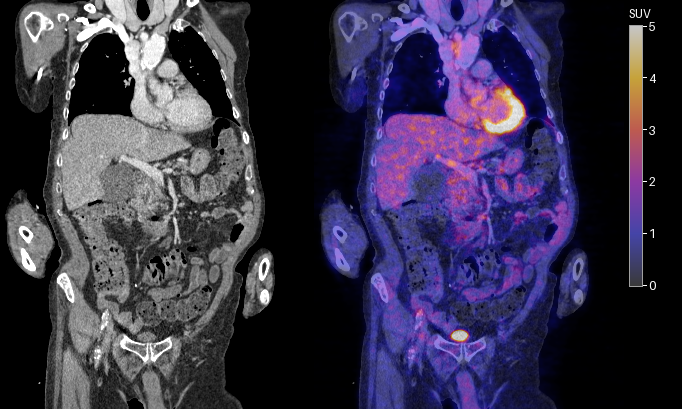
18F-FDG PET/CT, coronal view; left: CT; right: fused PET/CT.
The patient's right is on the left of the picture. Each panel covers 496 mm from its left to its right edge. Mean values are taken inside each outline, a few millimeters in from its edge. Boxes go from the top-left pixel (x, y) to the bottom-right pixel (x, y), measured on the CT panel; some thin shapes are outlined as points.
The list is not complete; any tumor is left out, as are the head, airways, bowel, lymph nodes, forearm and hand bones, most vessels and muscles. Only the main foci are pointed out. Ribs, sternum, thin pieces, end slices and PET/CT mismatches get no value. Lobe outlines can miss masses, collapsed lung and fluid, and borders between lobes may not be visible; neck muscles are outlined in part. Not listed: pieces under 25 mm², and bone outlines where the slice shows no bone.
The plane lies in the middle of the trunk.
Anatomy and uptake:
- Urinary bladder: (137, 332) to (154, 341); peak above SUV 5, the top of the scale
- Gallbladder: (99, 166) to (128, 200); SUVmean 0.6
- Liver: (62, 114) to (189, 210); SUVmean 1.9
- Right lower lobe: (68, 65) to (130, 122); SUVmean 0.5
- Right middle lobe: (106, 68) to (134, 103); SUVmean 0.8
- Left upper lobe: (168, 27) to (233, 120); SUVmean 0.6
- Right upper lobe: (80, 33) to (128, 73); SUVmean 0.5
- Pancreas: (142, 174) to (163, 210) and (160, 160) to (188, 172); SUVmean 1.8
- Stomach: (189, 149) to (210, 174); SUVmean 1.7
- Left thyroid lobe: (144, 0) to (163, 24); SUVmean 1.3
- Right thyroid lobe: (124, 0) to (141, 30); SUVmean 1.1
- Myocardium: outline (187, 86) (196, 89) (205, 97) (210, 104) (211, 118) (210, 122) (197, 131) (179, 132) (164, 123) (164, 113) (173, 123) (179, 126) (194, 125) (204, 117) (204, 108) (193, 95) (189, 93) (179, 94) (180, 89); SUVmean 4.8
- Right atrium: (129, 89) to (159, 123); SUVmean 2.0
- Left ventricle: (164, 94) to (203, 125); SUVmean 3.0
- Aorta: (142, 35) to (170, 102); SUVmean 1.7
- Right external iliac or femoral artery: (98, 311) to (107, 340)
- Right femoral artery: (94, 346) to (99, 356)
- Right external iliac or femoral vein: (101, 320) to (113, 352)
- Portal and splenic vein: outline (122, 154) (159, 170) (164, 168) (172, 170) (164, 172) (163, 178) (156, 180) (135, 165) (120, 160) (119, 156); SUVmean 2.1
- Pulmonary artery: (157, 59) to (177, 77); SUVmean 1.4
- Right iliopsoas: (71, 293) to (98, 349); SUVmean 1.1
- Left pubic bone: (150, 337) to (170, 360); SUVmean 1.4
- Right pubic bone: (120, 335) to (147, 360); SUVmean 1.3
- Right ilium: (57, 273) to (73, 302); SUVmean 1.3
- Left clavicle: (187, 0) to (197, 7)
- Right clavicle: (84, 3) to (94, 12)
- Right humerus: (24, 11) to (52, 42); SUVmean 0.6
- Right scapula: (57, 13) to (67, 20)
- Right ribs: (101, 24) to (111, 32) and (81, 43) to (87, 50) and (73, 63) to (78, 73) and (70, 78) to (75, 87) and (65, 91) to (69, 99) and (63, 108) to (67, 118) and (63, 130) to (67, 138) and (57, 154) to (61, 165) and (56, 183) to (61, 192)
- Left ribs: (175, 19) to (188, 30) and (198, 32) to (204, 40) and (212, 50) to (217, 58) and (220, 69) to (225, 79) and (226, 89) to (230, 97) and (232, 108) to (238, 117) and (243, 132) to (248, 142) and (245, 166) to (250, 178)
There is a focus of increased uptake in the chest, near the midline, next to the aorta (peak SUV 3.0 in this picture), at (138, 43) to (142, 48).